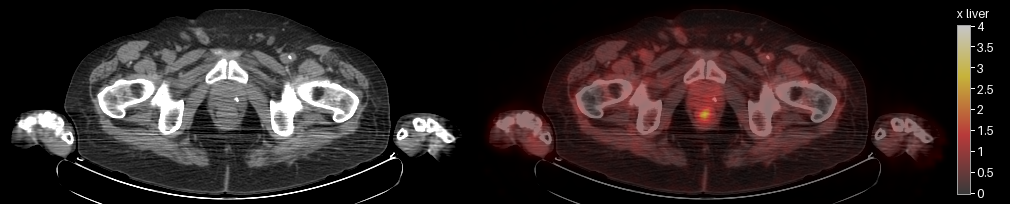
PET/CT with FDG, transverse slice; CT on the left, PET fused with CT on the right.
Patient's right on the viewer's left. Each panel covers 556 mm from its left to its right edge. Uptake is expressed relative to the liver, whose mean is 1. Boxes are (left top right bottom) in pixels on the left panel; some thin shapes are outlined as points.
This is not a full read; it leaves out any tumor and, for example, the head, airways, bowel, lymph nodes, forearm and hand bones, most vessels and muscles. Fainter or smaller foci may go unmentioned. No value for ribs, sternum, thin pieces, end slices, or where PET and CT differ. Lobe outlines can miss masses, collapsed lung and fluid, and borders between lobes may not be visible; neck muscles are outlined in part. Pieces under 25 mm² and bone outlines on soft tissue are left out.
Pelvic level.
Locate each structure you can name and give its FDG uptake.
Left femoral artery: (288 53 295 60). The right femoral artery is at (162 50 167 54). Left femoral vein: (281 54 288 61). Left gluteus maximus (247 128 350 167): mean uptake 0.4 times the liver's. The right gluteus maximus is at outline 105,123 122,129 141,130 177,142 203,154 206,163 181,163 155,152 130,146 109,134 104,128, mean uptake 0.5 times the liver's. Left iliopsoas (301 60 322 75): mean uptake 0.6 times the liver's. Right iliopsoas (135 57 154 72): mean uptake 0.7 times the liver's. The left ischium is at (270 99 299 136), mean uptake 0.5 times the liver's. The left pubic body is at (228 60 247 83), mean uptake 0.7 times the liver's. Right ischium, (159 99 183 134), mean uptake 0.5 times the liver's. Right pubic body (205 59 226 83): mean uptake 0.6 times the liver's. Left femur (284 80 358 122): mean uptake 0.3 times the liver's. Right femur (98 78 166 118): mean uptake 0.4 times the liver's.
Further areas of uptake in the abdomen or pelvis: (222 111 230 118); peak uptake 2.6 times the liver's mean.